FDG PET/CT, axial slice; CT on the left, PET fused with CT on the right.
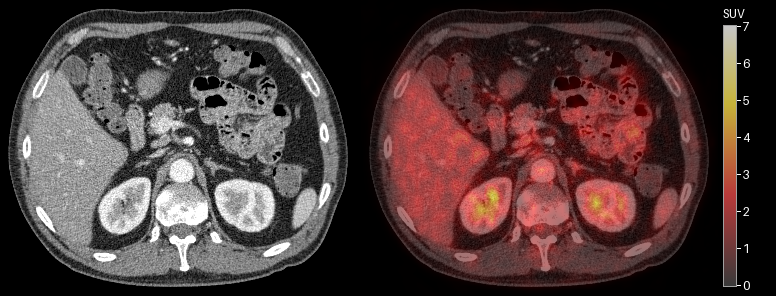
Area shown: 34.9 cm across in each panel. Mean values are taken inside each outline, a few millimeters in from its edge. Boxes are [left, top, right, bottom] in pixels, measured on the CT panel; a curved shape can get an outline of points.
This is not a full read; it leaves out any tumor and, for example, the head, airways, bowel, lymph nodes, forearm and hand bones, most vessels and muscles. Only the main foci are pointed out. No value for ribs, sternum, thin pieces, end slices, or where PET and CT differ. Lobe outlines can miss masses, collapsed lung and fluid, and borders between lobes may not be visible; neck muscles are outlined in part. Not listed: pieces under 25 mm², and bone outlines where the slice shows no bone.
The slice passes through the abdomen.
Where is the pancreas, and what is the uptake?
At [149, 102, 175, 129]; SUVmean 1.5.
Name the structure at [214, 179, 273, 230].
Left kidney, SUVmean 2.6.
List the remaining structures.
Left ribs: [302, 73, 319, 95] and [320, 124, 327, 141] and [319, 184, 329, 207] and [211, 233, 219, 241] and [263, 244, 289, 255]
Vertebra: [156, 190, 207, 226] and outline 171,236 176,236 179,239 184,239 186,236 195,238 195,241 191,241 185,247 185,261 188,269 180,269 182,261 180,260 179,247 169,241; SUVmean 2.0
Inferior vena cava: [151, 150, 162, 157]
Liver: [31, 70, 128, 244] and [163, 39, 179, 46]; SUVmean 2.0
Stomach: [136, 68, 172, 100]
Right ribs: [32, 73, 47, 98] and [23, 138, 30, 158] and [37, 207, 55, 232] and [152, 227, 158, 239] and [94, 253, 115, 260]
Aorta: [169, 159, 193, 181]; SUVmean 2.3
Gallbladder: [60, 56, 87, 86]; SUVmean 1.1
Left adrenal gland: [205, 158, 232, 175]
Spleen: [291, 187, 316, 229]; SUVmean 1.6
Right kidney: [99, 178, 150, 234]; SUVmean 2.7
Right deep back muscles: [116, 245, 178, 270]; SUVmean 0.7
Left deep back muscles: [189, 242, 259, 270]; SUVmean 0.7
Right adrenal gland: [137, 161, 150, 166]
Portal and splenic vein: [154, 118, 199, 133]
On PET there is increased uptake at [232, 198, 238, 207], in or next to the left kidney (peak SUV 5.0 in this picture). Increased uptake in or close to the right kidney lies at [117, 206, 125, 213] and [127, 190, 136, 204]; brightest of these: peak SUV 5.2 in this picture.